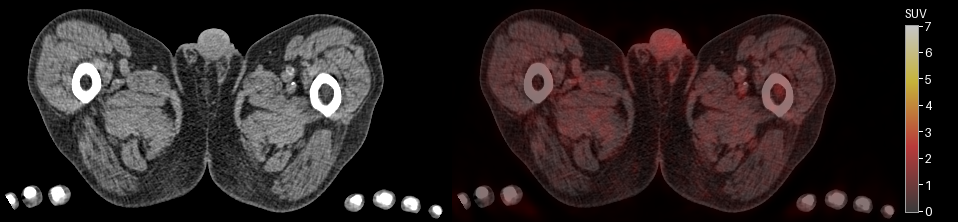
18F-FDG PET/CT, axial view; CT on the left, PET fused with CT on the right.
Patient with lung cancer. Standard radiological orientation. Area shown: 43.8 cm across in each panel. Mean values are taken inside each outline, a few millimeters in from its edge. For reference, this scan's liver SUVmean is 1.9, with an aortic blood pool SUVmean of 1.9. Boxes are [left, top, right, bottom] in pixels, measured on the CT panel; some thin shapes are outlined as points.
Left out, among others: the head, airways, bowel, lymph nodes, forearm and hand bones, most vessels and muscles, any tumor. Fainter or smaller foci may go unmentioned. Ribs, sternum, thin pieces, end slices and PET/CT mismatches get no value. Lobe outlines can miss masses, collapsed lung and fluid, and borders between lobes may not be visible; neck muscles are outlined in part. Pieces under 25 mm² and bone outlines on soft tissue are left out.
Upper thighs.
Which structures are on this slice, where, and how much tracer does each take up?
Left gluteus maximus, [277, 130, 337, 193], SUVmean 0.5. Right gluteus maximus, [80, 128, 133, 187], SUVmean 0.5. The left femur is at [310, 73, 340, 116], SUVmean 0.9. Right femur [72, 62, 100, 103]: SUVmean 0.5.